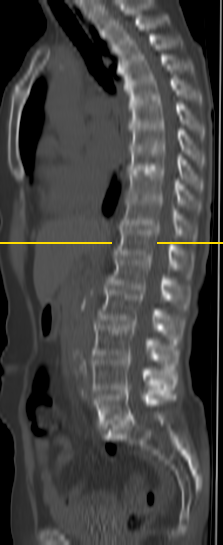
Sagittal CT along the spine; the yellow line, broken over the vertebra, marks the level of the next picture.
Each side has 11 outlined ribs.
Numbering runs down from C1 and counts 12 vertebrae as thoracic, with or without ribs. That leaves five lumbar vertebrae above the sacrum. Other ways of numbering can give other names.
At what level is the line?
The slice is at T12.
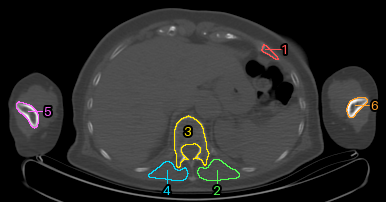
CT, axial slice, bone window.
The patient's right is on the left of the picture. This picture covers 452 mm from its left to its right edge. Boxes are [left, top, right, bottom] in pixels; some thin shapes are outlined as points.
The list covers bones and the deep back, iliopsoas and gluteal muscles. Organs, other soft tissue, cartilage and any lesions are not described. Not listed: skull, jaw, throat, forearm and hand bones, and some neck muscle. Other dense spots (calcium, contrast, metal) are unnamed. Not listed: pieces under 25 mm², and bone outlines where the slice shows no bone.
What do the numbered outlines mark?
1: left rib 6
2: left paraspinal muscles
3: T12
4: right paraspinal muscles
5: right humerus
6: left humerus
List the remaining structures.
Left rib 7: [291, 73, 298, 86]
Left rib 8: [299, 98, 304, 109]
Left rib 9: [298, 122, 303, 134]
Left rib 10: [277, 150, 287, 160]
Left rib 11: [242, 168, 254, 171]
Right rib 6: [110, 45, 123, 58]
Right rib 7: [93, 73, 99, 85]
Right rib 8: [88, 98, 91, 108]
Right rib 9: [88, 122, 92, 132]
Right rib 10: [100, 149, 109, 159]
Right rib 11: [135, 168, 147, 170]